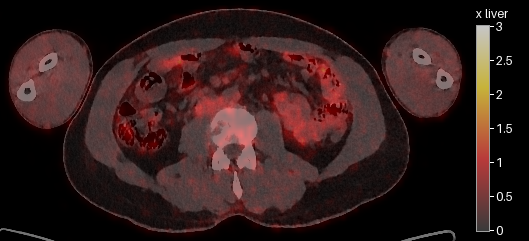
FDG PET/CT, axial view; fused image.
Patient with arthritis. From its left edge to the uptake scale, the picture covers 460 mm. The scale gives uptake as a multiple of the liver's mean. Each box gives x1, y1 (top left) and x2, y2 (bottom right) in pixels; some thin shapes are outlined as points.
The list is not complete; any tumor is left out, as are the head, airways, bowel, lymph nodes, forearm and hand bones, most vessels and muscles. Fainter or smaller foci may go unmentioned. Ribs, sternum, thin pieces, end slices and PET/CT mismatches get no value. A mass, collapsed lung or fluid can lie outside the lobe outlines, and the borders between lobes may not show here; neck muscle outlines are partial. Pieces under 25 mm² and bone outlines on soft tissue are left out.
Abdominal level.
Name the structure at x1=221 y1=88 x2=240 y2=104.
Aorta, about 0.5 x liver.
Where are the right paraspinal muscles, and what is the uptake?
At x1=166 y1=167 x2=230 y2=211; about 0.2 x liver.
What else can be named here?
IVC: x1=197 y1=96 x2=220 y2=111; about 0.9 x liver
Vertebrae (parts of two levels): x1=207 y1=106 x2=257 y2=170 and x1=238 y1=155 x2=248 y2=167 and x1=218 y1=157 x2=229 y2=168 and x1=232 y1=175 x2=242 y2=196; about 0.7 x liver
Left paraspinal muscles: x1=243 y1=160 x2=302 y2=209; about 0.2 x liver
Left psoas muscle: x1=257 y1=112 x2=282 y2=151; about 0.1 x liver
Right psoas muscle: x1=180 y1=118 x2=205 y2=156; about 0.2 x liver